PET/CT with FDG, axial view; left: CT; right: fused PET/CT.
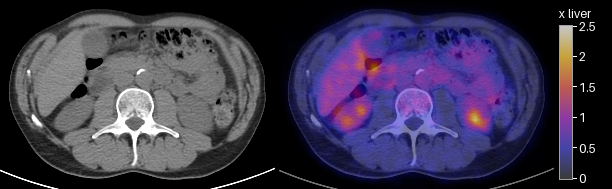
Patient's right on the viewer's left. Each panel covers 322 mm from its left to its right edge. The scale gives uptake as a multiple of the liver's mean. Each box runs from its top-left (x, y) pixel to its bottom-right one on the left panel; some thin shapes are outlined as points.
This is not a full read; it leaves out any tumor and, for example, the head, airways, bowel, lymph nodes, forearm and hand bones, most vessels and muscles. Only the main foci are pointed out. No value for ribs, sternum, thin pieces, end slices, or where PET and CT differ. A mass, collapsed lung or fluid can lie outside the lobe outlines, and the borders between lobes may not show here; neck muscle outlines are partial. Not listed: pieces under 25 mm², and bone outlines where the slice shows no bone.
The slice passes through the abdomen.
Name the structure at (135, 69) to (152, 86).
Aorta, mean uptake 0.8 times the liver's.
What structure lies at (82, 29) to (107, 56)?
Gallbladder, mean uptake 0.7 times the liver's.
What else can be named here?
Left kidney: (178, 98) to (211, 129); mean uptake 1.4 times the liver's
Right deep back muscles: (75, 135) to (130, 169); mean uptake 0.4 times the liver's
Right kidney: (55, 99) to (92, 129); mean uptake 1.3 times the liver's
Vertebra: outline (127, 89) (147, 92) (153, 105) (152, 120) (178, 135) (174, 136) (166, 131) (151, 135) (140, 131) (135, 139) (134, 163) (133, 138) (129, 132) (116, 135) (105, 131) (93, 138) (95, 133) (117, 120) (117, 99); mean uptake 0.8 times the liver's
Right rib: (32, 118) to (40, 125)
Pancreas: (113, 57) to (127, 64)
Liver: (35, 29) to (88, 115); here 0.9 times the whole liver's mean
Right psoas: (94, 90) to (114, 125); mean uptake 0.4 times the liver's
Left deep back muscles: (139, 135) to (192, 169); mean uptake 0.3 times the liver's
Left psoas: (154, 90) to (176, 124); mean uptake 0.3 times the liver's
Inferior vena cava: (114, 71) to (133, 86)
Increased uptake in or close to the left kidney lies at (194, 116) to (198, 121); peak uptake 2.3 times the liver's mean.